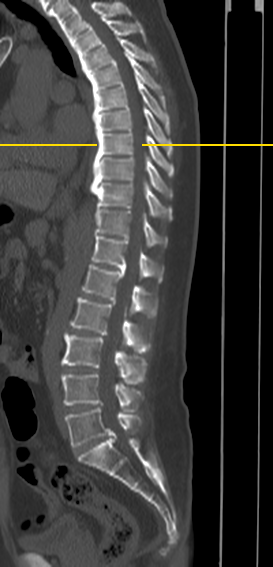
Sagittal CT along the spine; the yellow line, broken over the vertebra, marks the level of the next picture.
The line runs through the body of T8.
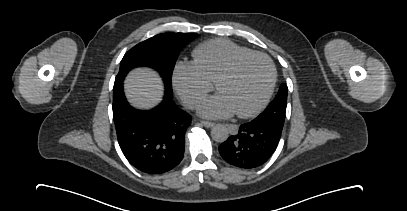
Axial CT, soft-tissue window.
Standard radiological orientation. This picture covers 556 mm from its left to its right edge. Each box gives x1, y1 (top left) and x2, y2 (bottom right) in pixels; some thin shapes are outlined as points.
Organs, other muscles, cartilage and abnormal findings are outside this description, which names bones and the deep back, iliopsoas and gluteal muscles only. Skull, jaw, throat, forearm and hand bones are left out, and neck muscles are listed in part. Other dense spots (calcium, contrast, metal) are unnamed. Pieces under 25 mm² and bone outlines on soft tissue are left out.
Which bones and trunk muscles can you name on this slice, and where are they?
On this slice:
- Part of T7: x1=199 y1=173 x2=202 y2=181
- T8 vertebra: x1=182 y1=129 x2=216 y2=174
- Left 4th rib: x1=249 y1=33 x2=265 y2=47
- Left 5th rib: x1=278 y1=56 x2=286 y2=66
- Left 6th rib: x1=287 y1=78 x2=292 y2=91
- Left 7th rib: x1=286 y1=104 x2=289 y2=118
- Left 8th rib: x1=258 y1=139 x2=283 y2=172
- Right 4th rib: x1=142 y1=32 x2=151 y2=39
- Right 5th rib: x1=116 y1=48 x2=125 y2=62
- Right 6th rib: x1=110 y1=74 x2=114 y2=90
- Right 7th rib: x1=108 y1=104 x2=112 y2=122
- Right 8th rib: x1=115 y1=141 x2=139 y2=175
- Sternum: x1=189 y1=23 x2=215 y2=32
- Left humerus: x1=350 y1=65 x2=366 y2=81
- Right humerus: x1=38 y1=65 x2=54 y2=80
- Left deep back muscles: x1=205 y1=171 x2=239 y2=182
- Right deep back muscles: x1=168 y1=171 x2=197 y2=185